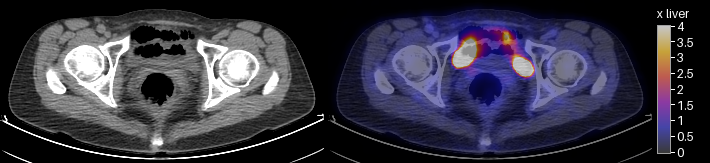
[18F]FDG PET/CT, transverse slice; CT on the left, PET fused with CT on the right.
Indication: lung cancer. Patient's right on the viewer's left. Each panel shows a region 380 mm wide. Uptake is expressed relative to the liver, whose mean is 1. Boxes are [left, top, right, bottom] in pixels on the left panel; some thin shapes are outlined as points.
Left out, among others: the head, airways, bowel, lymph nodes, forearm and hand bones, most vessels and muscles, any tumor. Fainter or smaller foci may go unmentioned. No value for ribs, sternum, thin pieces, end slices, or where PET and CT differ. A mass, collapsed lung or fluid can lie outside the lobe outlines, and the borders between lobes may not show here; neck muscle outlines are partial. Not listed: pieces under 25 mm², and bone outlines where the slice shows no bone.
Pelvis.
Urinary bladder [162, 57, 197, 70]: peak above 4 times the liver's mean, the top of the scale. Left femoral artery at [220, 30, 228, 36]. Right femoral artery: [96, 25, 104, 32]. Left femoral vein at [212, 34, 219, 42]. Right femoral vein: [104, 30, 110, 37]. Left gluteus maximus outline 276,94 280,96 279,100 254,116 199,134 184,137 172,135 172,130 181,123 201,120 256,96: mean uptake 0.3 times the liver's. Right gluteus maximus, outline 42,90 58,96 80,99 140,125 142,132 131,135 58,112 43,102, mean uptake 0.3 times the liver's. The right gluteus medius is at [35, 53, 47, 83]. Left iliopsoas [225, 30, 251, 47]: mean uptake 0.3 times the liver's. The right iliopsoas is at [77, 28, 97, 41]. Left hip bone around the acetabulum outline 199,41 227,48 225,54 214,61 213,75 239,90 206,109 203,106 209,95 209,77 204,57 197,48: mean uptake 0.5 times the liver's. Right hip bone around the acetabulum outline 125,38 128,38 127,48 118,57 112,78 111,92 115,104 112,107 81,84 105,75 109,70 109,60 99,46: mean uptake 0.5 times the liver's. Coccyx or lowest sacrum: [152, 137, 162, 144]. Left femur [220, 49, 259, 88] and [265, 73, 277, 92]: mean uptake 0.2 times the liver's. Right femur [64, 45, 103, 84] and [47, 70, 64, 93]: mean uptake 0.3 times the liver's.
On PET there is increased uptake at [184, 53, 206, 77], in or next to the urinary bladder (peak above 4 times the liver's mean, the top of the scale).
There is also increased uptake at [123, 35, 153, 68] and [172, 30, 186, 45] (brightest of these: peak above 4 times the liver's mean, the top of the scale).